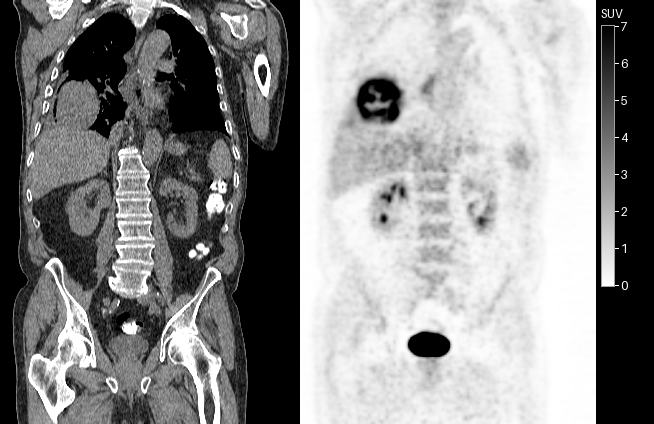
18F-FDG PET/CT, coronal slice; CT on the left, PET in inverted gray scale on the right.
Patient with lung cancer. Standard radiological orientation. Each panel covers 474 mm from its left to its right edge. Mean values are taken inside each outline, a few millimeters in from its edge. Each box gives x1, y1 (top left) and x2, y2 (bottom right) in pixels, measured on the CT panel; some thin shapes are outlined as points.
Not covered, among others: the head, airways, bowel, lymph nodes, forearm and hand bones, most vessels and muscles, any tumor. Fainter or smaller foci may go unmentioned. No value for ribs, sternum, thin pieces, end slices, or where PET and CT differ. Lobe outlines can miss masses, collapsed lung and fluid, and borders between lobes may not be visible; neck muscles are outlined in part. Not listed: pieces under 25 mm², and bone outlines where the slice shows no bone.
The plane lies in the middle of the trunk.
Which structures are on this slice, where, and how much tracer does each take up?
Structures:
- Right adrenal gland: x1=101 y1=167 x2=106 y2=173
- Urinary bladder: x1=109 y1=336 x2=147 y2=354; peak over SUV 7, where the scale ends
- Left kidney: x1=159 y1=176 x2=197 y2=237; SUVmean about 2.0
- Right kidney: x1=67 y1=178 x2=110 y2=235; SUVmean about 2.5
- Liver: x1=29 y1=126 x2=109 y2=198; SUVmean about 1.9
- Left lower lobe: outline 171,98 174,112 184,122 196,114 210,114 218,120 222,120 227,134 211,128 173,132 172,126 174,122 169,119 171,110 169,101; SUVmean about 0.4
- Right lower lobe: outline 120,64 124,64 125,72 116,87 117,93 125,106 122,111 122,117 110,126 108,136 106,136 95,128 101,123 101,113 106,108 106,103 109,102 107,100 107,92 113,96 117,94 105,80 103,81 105,87 102,87 101,81 95,72 91,70 75,70 72,74 68,74 68,69 76,66 103,66 108,68 109,66 119,66 and x1=52 y1=107 x2=55 y2=115; SUVmean about 0.9
- Left upper lobe: x1=156 y1=15 x2=221 y2=121; SUVmean about 0.4
- Right upper lobe: x1=63 y1=13 x2=134 y2=68; SUVmean about 0.5
- Pancreas: x1=189 y1=174 x2=201 y2=179
- Spleen: x1=208 y1=139 x2=232 y2=177; SUVmean about 1.9
- Stomach: x1=167 y1=141 x2=185 y2=155; SUVmean about 1.8
- Aorta: x1=137 y1=30 x2=169 y2=93 and x1=142 y1=129 x2=161 y2=164; SUVmean about 1.5
- Left iliac artery: x1=154 y1=293 x2=163 y2=303
- Left iliac vein: x1=137 y1=291 x2=160 y2=314; SUVmean about 1.1
- Portal and splenic vein: x1=188 y1=167 x2=194 y2=173
- Pulmonary artery: x1=157 y1=60 x2=172 y2=72; SUVmean about 1.2
- Left gluteus medius: x1=210 y1=281 x2=230 y2=344; SUVmean about 0.8
- Right gluteus medius: x1=24 y1=272 x2=54 y2=355; SUVmean about 0.8
- Left gluteus minimus: x1=198 y1=296 x2=215 y2=346; SUVmean about 0.7
- Right gluteus minimus: outline 57,293 64,300 66,308 65,322 53,344 42,354 39,354 43,343 56,322; SUVmean about 1.0
- Left iliopsoas: outline 153,201 170,257 171,301 181,293 192,293 203,276 199,292 172,314 167,314 167,304 163,299 155,277 154,248 157,238 153,232 154,214 151,209; SUVmean about 0.8
- Right psoas: x1=96 y1=201 x2=114 y2=271; SUVmean about 0.8
- Right iliacus: x1=67 y1=280 x2=89 y2=305; SUVmean about 0.6
- Left ilium and acetabulum: outline 209,266 213,266 219,272 220,277 207,289 197,306 194,317 194,324 197,330 196,337 179,337 168,346 167,344 164,347 164,359 160,361 160,345 165,326 184,304 200,292; SUVmean about 0.8
- Left inferior pubic (ischiopubic) ramus: x1=140 y1=375 x2=150 y2=393; SUVmean about 0.6
- Right ilium and acetabulum: outline 52,257 56,257 61,263 64,284 86,315 87,327 93,343 94,367 83,367 81,365 80,362 88,354 88,351 85,352 78,342 70,339 60,340 59,334 67,320 67,308 52,272 45,267; SUVmean about 1.0
- Right inferior pubic (ischiopubic) ramus: x1=106 y1=377 x2=117 y2=393; SUVmean about 0.7
- Left femur: x1=168 y1=334 x2=220 y2=423; SUVmean about 0.3
- Right femur: x1=28 y1=336 x2=86 y2=423; SUVmean about 0.5
- Left humerus: x1=254 y1=54 x2=269 y2=97; SUVmean about 0.4
- Right humerus: x1=46 y1=0 x2=65 y2=7
- Left scapula: x1=220 y1=11 x2=247 y2=38 and x1=246 y1=0 x2=263 y2=8; SUVmean about 0.9
- Right scapula: x1=49 y1=0 x2=72 y2=20 and x1=82 y1=0 x2=89 y2=3; SUVmean about 1.0
- Vertebrae (parts of 9 levels): x1=131 y1=0 x2=153 y2=12 and x1=132 y1=11 x2=148 y2=25 and x1=118 y1=146 x2=136 y2=153 and x1=118 y1=156 x2=146 y2=172 and x1=116 y1=174 x2=149 y2=194 and x1=116 y1=199 x2=150 y2=217 and x1=118 y1=221 x2=152 y2=239 and x1=116 y1=244 x2=153 y2=264 and x1=111 y1=266 x2=150 y2=292; SUVmean about 2.2
- Right ribs: x1=102 y1=0 x2=117 y2=7 and x1=83 y1=19 x2=93 y2=27 and x1=68 y1=38 x2=73 y2=44 and x1=57 y1=51 x2=63 y2=63 and x1=51 y1=68 x2=56 y2=80 and x1=45 y1=86 x2=51 y2=97 and x1=43 y1=101 x2=48 y2=112 and x1=34 y1=124 x2=39 y2=136 and x1=27 y1=152 x2=32 y2=164 and x1=27 y1=189 x2=30 y2=200 and x1=33 y1=218 x2=38 y2=226
- Left ribs: outline 157,0 162,0 169,6 175,6 176,8 183,9 189,15 189,18 187,16 182,16 176,12 174,8 168,7 167,5 158,7 156,5 and x1=196 y1=26 x2=204 y2=33 and x1=208 y1=45 x2=214 y2=55 and x1=215 y1=68 x2=220 y2=78 and x1=216 y1=84 x2=221 y2=93 and x1=220 y1=101 x2=225 y2=110 and x1=225 y1=120 x2=230 y2=132 and x1=233 y1=144 x2=238 y2=158 and x1=234 y1=173 x2=237 y2=187 and x1=226 y1=203 x2=232 y2=211 and x1=223 y1=225 x2=227 y2=228
Increased uptake in or close to the left kidney lies at x1=177 y1=218 x2=186 y2=224; peak SUV 6.1 in this picture. Increased uptake in or close to the right kidney lies at x1=80 y1=214 x2=86 y2=222, x1=81 y1=184 x2=95 y2=202 and x1=99 y1=186 x2=105 y2=196; brightest of these: peak over SUV 7, where the scale ends.
An area of increased uptake lies in the chest, right of the midline, next to the right lower lobe, covering x1=48 y1=75 x2=103 y2=123; peak over SUV 7, where the scale ends. There is a focus of increased uptake in the chest, near the midline, next to the right lower lobe (peak SUV 4.1 in this picture), at x1=121 y1=75 x2=134 y2=95.